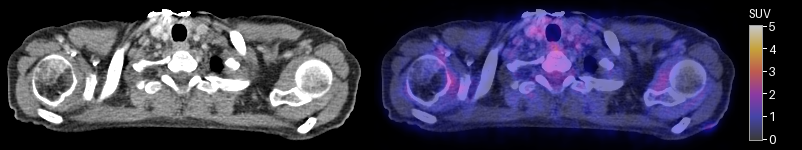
18F-FDG PET/CT, transverse slice; left: CT; right: fused PET/CT.
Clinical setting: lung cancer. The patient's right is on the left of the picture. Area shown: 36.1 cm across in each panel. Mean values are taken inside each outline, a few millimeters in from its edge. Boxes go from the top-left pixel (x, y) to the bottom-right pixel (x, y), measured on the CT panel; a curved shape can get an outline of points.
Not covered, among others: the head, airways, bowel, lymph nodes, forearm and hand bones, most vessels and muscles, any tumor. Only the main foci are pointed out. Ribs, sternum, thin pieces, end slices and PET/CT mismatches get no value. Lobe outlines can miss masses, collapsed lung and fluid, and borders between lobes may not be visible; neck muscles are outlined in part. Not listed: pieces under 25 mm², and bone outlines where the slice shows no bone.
The slice passes through the thoracic inlet.
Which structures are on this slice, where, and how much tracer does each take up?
| Structure | Location | Uptake |
|---|---|---|
| upper lobe of the left lung | (211, 58) to (221, 69) | - |
| left lobe of the thyroid | (183, 20) to (193, 31) | - |
| right lobe of the thyroid | (165, 20) to (173, 30) | - |
| left paraspinal muscles | (187, 92) to (212, 114) | mean SUV 0.6 |
| right paraspinal muscles | (151, 89) to (176, 113) | mean SUV 0.9 |
| left clavicle | (230, 30) to (245, 57) | - |
| right clavicle | outline (122, 47) (117, 82) (109, 94) (97, 100) (112, 61) | mean SUV 0.8 |
| left humerus | (295, 59) to (332, 100) | mean SUV 0.5 |
| right humerus | (32, 55) to (76, 107) | mean SUV 0.7 |
| left scapula | (270, 86) to (311, 105) and (298, 118) to (315, 132) | mean SUV 0.9 |
| right scapula | (81, 77) to (95, 103) and (39, 109) to (61, 123) | mean SUV 1.1 |
| vertebrae (parts of two levels) | (168, 52) to (196, 71) and (162, 77) to (178, 89) and (190, 77) to (215, 93) and (145, 81) to (161, 93) | mean SUV 1.7 |
| right ribs | (134, 61) to (151, 71) and (137, 81) to (148, 88) | - |
| left ribs | (225, 58) to (238, 68) and (205, 76) to (247, 89) | - |